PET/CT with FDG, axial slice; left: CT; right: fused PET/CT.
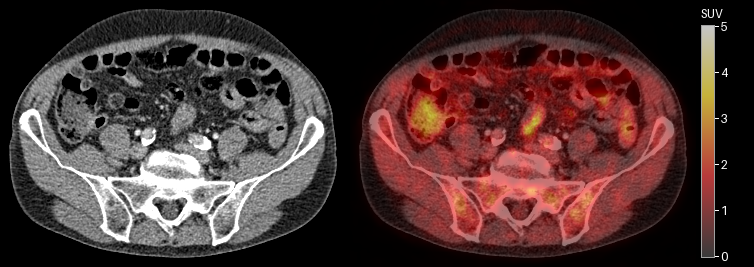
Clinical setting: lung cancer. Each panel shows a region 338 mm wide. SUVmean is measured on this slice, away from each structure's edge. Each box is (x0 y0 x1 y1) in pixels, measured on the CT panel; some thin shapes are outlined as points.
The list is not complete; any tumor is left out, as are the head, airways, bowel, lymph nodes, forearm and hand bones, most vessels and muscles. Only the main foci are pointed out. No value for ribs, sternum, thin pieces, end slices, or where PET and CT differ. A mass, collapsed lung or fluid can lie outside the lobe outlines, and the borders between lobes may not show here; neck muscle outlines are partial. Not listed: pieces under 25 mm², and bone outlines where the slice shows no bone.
The slice passes through the pelvis.
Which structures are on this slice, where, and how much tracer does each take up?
Outlined structures:
Left iliac artery: (193 139 212 149)
Left iliac vein: (178 144 211 163)
Left deep back muscles: (176 219 207 244); SUVmean about 1.1
Right deep back muscles: (133 219 163 243); SUVmean about 0.8
Left gluteus maximus: (239 212 280 238); SUVmean about 1.0
Right gluteus maximus: (50 201 101 238); SUVmean about 1.0
Left gluteus medius: outline 316,144 321,145 321,154 306,186 268,211 245,217 245,205 259,185 288,170; SUVmean about 1.1
Right gluteus medius: outline 22,136 34,142 59,170 94,195 97,214 82,211 36,183 25,164; SUVmean about 1.2
Left iliacus: outline 299,124 300,135 294,151 283,161 244,177 233,174 232,168 250,153 277,152; SUVmean about 0.9
Left psoas: (218 128 246 161); SUVmean about 1.0
Right iliopsoas: (47 125 131 172); SUVmean about 1.1
Left ilium: outline 309,116 315,116 321,122 323,132 320,137 308,151 262,178 241,205 237,231 227,240 213,244 210,215 238,182 263,175 283,164 298,146; SUVmean about 1.8
Right ilium: outline 28,108 37,110 44,138 62,161 82,172 106,179 126,205 132,218 127,241 118,240 101,228 104,216 90,184 74,171 62,167 22,127 21,116; SUVmean about 1.8
Sacrum: (107 170 234 235); SUVmean about 1.8
Vertebra: (150 153 198 174)